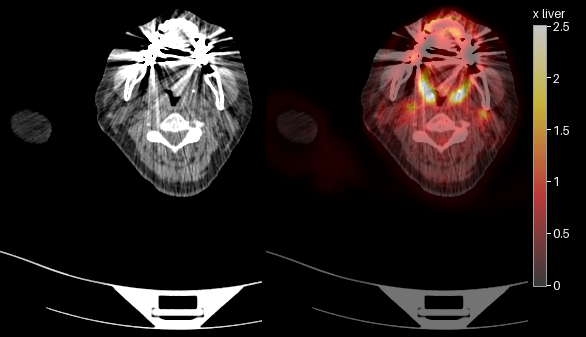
18F-FDG PET/CT, transverse slice; left: CT; right: fused PET/CT.
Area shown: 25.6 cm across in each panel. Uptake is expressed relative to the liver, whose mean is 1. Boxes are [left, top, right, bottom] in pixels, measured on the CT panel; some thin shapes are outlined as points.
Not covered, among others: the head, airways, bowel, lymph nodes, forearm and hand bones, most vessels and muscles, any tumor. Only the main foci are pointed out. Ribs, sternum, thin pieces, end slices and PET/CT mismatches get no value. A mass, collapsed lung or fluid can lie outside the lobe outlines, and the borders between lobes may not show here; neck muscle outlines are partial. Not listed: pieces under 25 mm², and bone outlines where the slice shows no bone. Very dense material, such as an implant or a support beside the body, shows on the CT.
Level of the middle cervical spine.
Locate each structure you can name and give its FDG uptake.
Cervical vertebrae (parts of two levels) outline 170,114 179,114 190,128 196,127 194,121 202,124 198,140 183,144 175,152 161,141 148,138 158,133 173,147 182,143 190,132 189,127 168,130 160,126 and [148, 131, 155, 136]: mean uptake 0.7 times the liver's.
Focal uptake at the level of the middle of the neck, right of the midline, in front of the spine, at [152, 70, 170, 102]: peak over 2.5 x liver, where the scale ends. A focus of increased uptake lies at the level of the middle of the neck, left of the midline, in front of the spine, at [184, 80, 204, 102]; peak over 2.5 x liver, where the scale ends. A focus of increased uptake lies at the level of the middle of the neck, right of the midline, in front of the spine, at [142, 103, 148, 109]; peak uptake 1.6 times the liver's mean. Focal uptake at the level of the middle of the neck, far left of the midline, at [215, 111, 220, 116]: peak uptake 1.5 times the liver's mean.